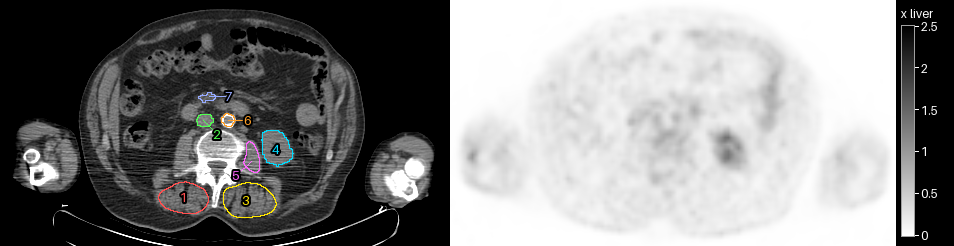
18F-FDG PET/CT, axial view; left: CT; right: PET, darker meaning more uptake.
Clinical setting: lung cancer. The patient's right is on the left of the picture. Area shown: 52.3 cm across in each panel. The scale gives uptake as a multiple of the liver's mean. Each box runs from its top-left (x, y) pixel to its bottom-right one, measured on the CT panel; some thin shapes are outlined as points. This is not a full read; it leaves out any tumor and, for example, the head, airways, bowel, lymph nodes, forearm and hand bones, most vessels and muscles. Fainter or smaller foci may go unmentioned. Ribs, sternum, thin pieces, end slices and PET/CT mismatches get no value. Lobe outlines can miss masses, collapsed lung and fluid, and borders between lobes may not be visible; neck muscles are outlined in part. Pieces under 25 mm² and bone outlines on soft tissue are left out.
The slice passes through the abdomen.
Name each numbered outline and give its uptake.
1: right deep back muscles, mean uptake 0.2 times the liver's
2: inferior vena cava
3: left deep back muscles, mean uptake 0.2 times the liver's
4: left kidney, mean uptake 1.0 times the liver's
5: left psoas, mean uptake 0.2 times the liver's
6: aorta
7: pancreas
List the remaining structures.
Right psoas: (175, 134) to (191, 169); mean uptake 0.3 times the liver's
Left humerus: (384, 174) to (399, 191)
Vertebrae (parts of two levels): (176, 130) to (242, 183) and outline (206, 174) (213, 178) (215, 184) (224, 174) (228, 176) (230, 181) (220, 188) (214, 207) (212, 206) (213, 189) (207, 182) (202, 182); mean uptake 0.6 times the liver's